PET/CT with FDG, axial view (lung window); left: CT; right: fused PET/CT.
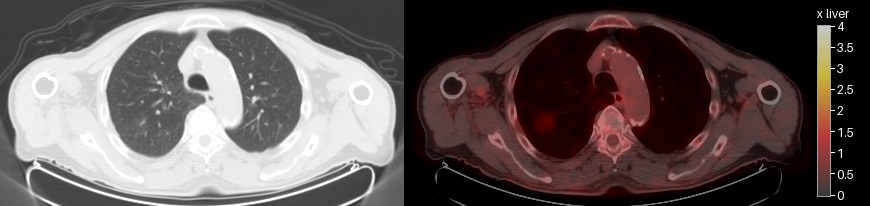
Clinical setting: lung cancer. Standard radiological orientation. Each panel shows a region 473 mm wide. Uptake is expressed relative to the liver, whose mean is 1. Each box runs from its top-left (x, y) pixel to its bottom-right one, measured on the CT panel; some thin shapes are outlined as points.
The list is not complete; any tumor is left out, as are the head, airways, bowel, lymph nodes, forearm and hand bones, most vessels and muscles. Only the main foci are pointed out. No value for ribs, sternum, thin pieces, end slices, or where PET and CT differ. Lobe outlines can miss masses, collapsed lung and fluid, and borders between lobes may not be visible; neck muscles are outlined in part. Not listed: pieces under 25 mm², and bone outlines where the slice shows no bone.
The slice passes through the chest.
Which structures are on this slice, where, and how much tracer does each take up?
| Structure | Location | Uptake |
|---|---|---|
| lower lobe of the left lung | (226, 129) to (252, 151) | - |
| upper lobe of the left lung | (208, 28) to (302, 151) | about 0.2 x liver |
| upper lobe of the right lung | (107, 31) to (204, 156) | about 0.3 x liver |
| aorta | (203, 52) to (240, 123) | about 0.7 x liver |
| left paraspinal muscles | (211, 151) to (236, 171) | about 0.3 x liver |
| right paraspinal muscles | (175, 153) to (202, 174) | about 0.4 x liver |
| left humerus | (349, 81) to (372, 104) | about 0.2 x liver |
| right humerus | (32, 72) to (57, 98) | about 0.2 x liver |
| left scapula | outline (314, 135) (318, 141) (309, 155) (304, 155) (286, 171) (266, 179) (261, 177) (262, 174) (272, 174) (283, 169) (302, 153) | - |
| right scapula | outline (87, 133) (93, 137) (110, 162) (119, 171) (129, 177) (139, 176) (142, 180) (138, 182) (117, 172) (98, 150) (83, 142) (81, 135) | - |
| sternum | (181, 14) to (222, 29) | - |
| vertebrae (parts of two levels) | (190, 106) to (215, 124) and (187, 123) to (224, 161) | - |
| right ribs | (132, 26) to (153, 40) and (101, 68) to (109, 88) and (100, 103) to (108, 123) and (183, 126) to (191, 139) and (110, 135) to (128, 157) | - |
| left ribs | (237, 20) to (276, 43) and (297, 71) to (306, 87) and (301, 102) to (309, 117) and (217, 125) to (228, 140) and (280, 132) to (299, 152) | - |